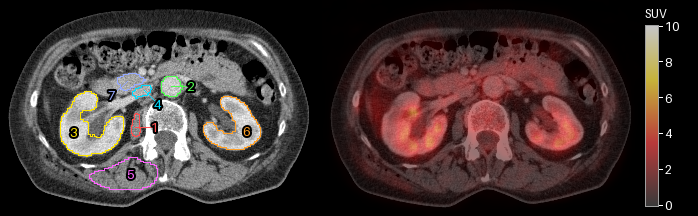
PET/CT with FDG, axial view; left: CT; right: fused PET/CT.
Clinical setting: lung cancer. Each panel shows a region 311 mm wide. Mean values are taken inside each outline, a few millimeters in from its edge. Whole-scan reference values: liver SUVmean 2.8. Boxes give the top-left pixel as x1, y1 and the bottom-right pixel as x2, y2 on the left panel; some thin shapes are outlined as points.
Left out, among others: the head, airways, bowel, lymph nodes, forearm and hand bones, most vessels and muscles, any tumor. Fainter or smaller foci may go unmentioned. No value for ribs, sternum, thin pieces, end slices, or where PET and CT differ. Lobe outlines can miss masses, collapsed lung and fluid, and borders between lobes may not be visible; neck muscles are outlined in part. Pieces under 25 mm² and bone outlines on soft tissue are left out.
Abdominal level.
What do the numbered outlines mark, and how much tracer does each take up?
1: right psoas
2: aorta, SUVmean 2.0, below the liver
3: right kidney
4: inferior vena cava
5: right deep back muscles, SUVmean 0.6
6: left kidney
7: pancreas, SUVmean 1.9, below the liver
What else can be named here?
Left deep back muscles: x1=174 y1=154 x2=240 y2=189; SUVmean 0.7
Left psoas: x1=191 y1=114 x2=196 y2=133
Vertebrae (parts of two levels): x1=131 y1=101 x2=190 y2=160 and x1=175 y1=148 x2=182 y2=160 and x1=151 y1=150 x2=156 y2=158; SUVmean 2.5
Right ribs: x1=31 y1=91 x2=36 y2=104 and x1=38 y1=134 x2=48 y2=146 and x1=81 y1=164 x2=93 y2=167
Left ribs: x1=280 y1=84 x2=285 y2=95 and x1=278 y1=121 x2=285 y2=133 and x1=251 y1=153 x2=259 y2=158
On PET there is increased uptake at x1=234 y1=140 x2=241 y2=146 and x1=246 y1=129 x2=249 y2=137, in or next to the left kidney (highest among them: peak SUV 4.6 in this picture). On PET there is increased uptake at x1=79 y1=127 x2=85 y2=139, x1=86 y1=108 x2=95 y2=116 and x1=104 y1=134 x2=111 y2=147, in or next to the right kidney (highest among them: peak SUV 5.4 in this picture).